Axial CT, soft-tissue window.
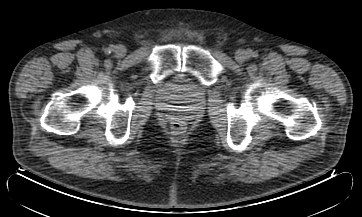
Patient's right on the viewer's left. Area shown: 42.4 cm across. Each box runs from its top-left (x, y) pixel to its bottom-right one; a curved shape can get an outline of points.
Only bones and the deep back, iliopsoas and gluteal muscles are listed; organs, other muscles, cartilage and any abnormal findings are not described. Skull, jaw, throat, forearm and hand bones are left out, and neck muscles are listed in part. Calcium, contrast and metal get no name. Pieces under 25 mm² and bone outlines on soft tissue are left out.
Pelvis.
[{"structure": "left ischium", "location": "(227, 104) to (259, 151)"}, {"structure": "left pubic bone", "location": "(182, 46) to (221, 85)"}, {"structure": "right ischium", "location": "(101, 98) to (133, 144)"}, {"structure": "right pubic bone", "location": "(149, 45) to (180, 82)"}, {"structure": "left femur", "location": "(244, 81) to (320, 139)"}, {"structure": "right femur", "location": "(40, 85) to (115, 134)"}, {"structure": "left gluteus maximus", "location": "(195, 144) to (319, 182)"}, {"structure": "right gluteus maximus", "location": "(33, 138) to (156, 180)"}, {"structure": "left iliopsoas", "location": "(260, 53) to (291, 88)"}, {"structure": "right iliopsoas", "location": "(77, 49) to (98, 76)"}]